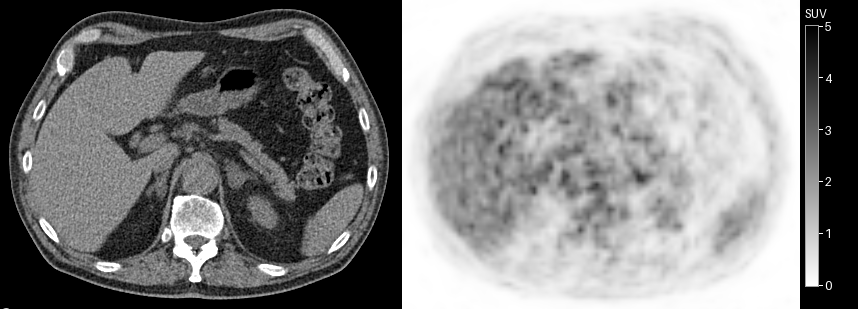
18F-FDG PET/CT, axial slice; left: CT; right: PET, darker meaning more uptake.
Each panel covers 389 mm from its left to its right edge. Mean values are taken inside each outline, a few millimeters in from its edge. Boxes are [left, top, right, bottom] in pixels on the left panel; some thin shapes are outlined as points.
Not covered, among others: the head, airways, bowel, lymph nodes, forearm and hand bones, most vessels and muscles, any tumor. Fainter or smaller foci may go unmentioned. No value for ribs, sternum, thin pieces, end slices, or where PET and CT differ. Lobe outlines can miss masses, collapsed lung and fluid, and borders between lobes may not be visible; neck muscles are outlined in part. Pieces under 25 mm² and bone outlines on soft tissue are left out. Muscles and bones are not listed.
Abdominal level.
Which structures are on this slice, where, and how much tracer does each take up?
The left adrenal gland is at [225, 163, 255, 187], SUVmean 3.3. Right adrenal gland at [145, 171, 167, 197]. Left kidney, [248, 195, 277, 228], SUVmean 2.1. The liver is at [31, 51, 203, 251] and [153, 143, 178, 156], SUVmean 2.3. The pancreas is at outline 218,118 238,124 263,146 261,151 294,181 294,199 279,196 273,187 275,183 267,180 247,149 222,136 213,123, SUVmean 1.8. Spleen [302, 184, 363, 256]: SUVmean 1.7. Stomach [178, 66, 260, 114]: SUVmean 1.8. Aorta [182, 158, 218, 193]: SUVmean 2.5. Inferior vena cava, [150, 151, 174, 171], SUVmean 2.1. Portal and splenic vein: [139, 134, 166, 151] and [239, 149, 261, 171].